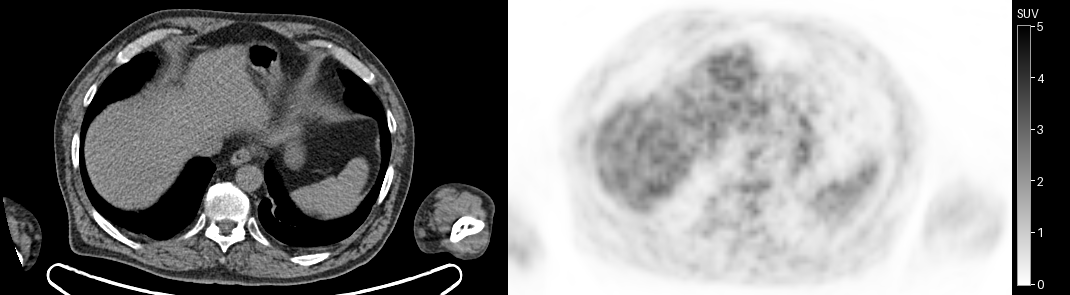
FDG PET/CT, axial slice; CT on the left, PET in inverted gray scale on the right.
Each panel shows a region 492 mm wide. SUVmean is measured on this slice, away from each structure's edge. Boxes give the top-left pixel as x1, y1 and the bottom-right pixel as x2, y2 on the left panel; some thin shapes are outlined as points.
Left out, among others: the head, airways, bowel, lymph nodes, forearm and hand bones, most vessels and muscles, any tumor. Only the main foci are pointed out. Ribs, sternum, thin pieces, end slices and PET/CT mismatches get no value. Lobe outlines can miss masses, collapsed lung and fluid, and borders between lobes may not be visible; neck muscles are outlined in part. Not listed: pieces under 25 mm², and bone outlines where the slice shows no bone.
Level of the lung bases and upper abdomen.
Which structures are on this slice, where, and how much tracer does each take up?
[{"structure": "liver", "location": "x1=83 y1=44 x2=267 y2=209 and x1=271 y1=133 x2=280 y2=137", "uptake": "SUVmean 2.0"}, {"structure": "left lower lobe", "location": "outline 378,115 384,115 387,122 390,154 376,200 364,221 347,237 313,247 284,243 271,234 258,214 258,207 266,198 273,218 285,225 297,226 275,215 278,204 264,177 268,167 276,175 291,206 304,218 331,225 357,212 377,183 383,164 380,121 375,117", "uptake": "SUVmean 0.5"}, {"structure": "right lower lobe", "location": "outline 89,107 99,109 84,127 83,169 97,197 114,210 139,216 166,198 191,162 208,159 214,165 210,180 198,198 196,214 176,234 165,238 141,237 104,217 94,206 87,195 80,169 81,127", "uptake": "SUVmean 0.5"}, {"structure": "right middle lobe", "location": "x1=91 y1=53 x2=154 y2=107", "uptake": "SUVmean 0.3"}, {"structure": "left upper lobe", "location": "x1=340 y1=70 x2=384 y2=115", "uptake": "SUVmean 0.3"}, {"structure": "spleen", "location": "x1=289 y1=158 x2=368 y2=218", "uptake": "SUVmean 1.7"}, {"structure": "stomach", "location": "x1=246 y1=41 x2=283 y2=95 and x1=281 y1=113 x2=305 y2=170", "uptake": "SUVmean 0.6"}, {"structure": "aorta", "location": "x1=235 y1=164 x2=263 y2=190", "uptake": "SUVmean 1.5"}, {"structure": "inferior vena cava", "location": "x1=192 y1=138 x2=222 y2=157", "uptake": "SUVmean 1.5"}, {"structure": "left deep back muscles", "location": "x1=229 y1=244 x2=283 y2=272", "uptake": "SUVmean 0.8"}, {"structure": "right deep back muscles", "location": "x1=155 y1=239 x2=217 y2=266", "uptake": "SUVmean 0.6"}, {"structure": "left humerus", "location": "x1=451 y1=216 x2=483 y2=242", "uptake": "SUVmean 0.5"}, {"structure": "vertebrae (parts of two levels)", "location": "x1=208 y1=184 x2=248 y2=234 and x1=208 y1=221 x2=219 y2=232 and x1=206 y1=231 x2=243 y2=251"}, {"structure": "right ribs", "location": "x1=84 y1=84 x2=96 y2=104 and x1=72 y1=133 x2=79 y2=164 and outline 92,210 96,211 123,238 134,242 137,246 131,246 109,234 95,220 and x1=183 y1=214 x2=205 y2=237"}, {"structure": "left ribs", "location": "x1=365 y1=73 x2=373 y2=81 and x1=388 y1=110 x2=394 y2=130 and x1=380 y1=165 x2=393 y2=201 and x1=248 y1=218 x2=268 y2=244 and x1=292 y1=253 x2=330 y2=264"}]